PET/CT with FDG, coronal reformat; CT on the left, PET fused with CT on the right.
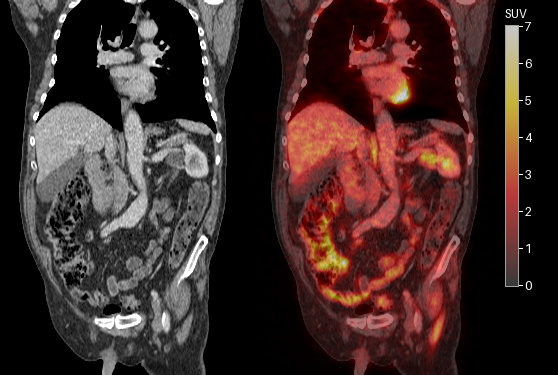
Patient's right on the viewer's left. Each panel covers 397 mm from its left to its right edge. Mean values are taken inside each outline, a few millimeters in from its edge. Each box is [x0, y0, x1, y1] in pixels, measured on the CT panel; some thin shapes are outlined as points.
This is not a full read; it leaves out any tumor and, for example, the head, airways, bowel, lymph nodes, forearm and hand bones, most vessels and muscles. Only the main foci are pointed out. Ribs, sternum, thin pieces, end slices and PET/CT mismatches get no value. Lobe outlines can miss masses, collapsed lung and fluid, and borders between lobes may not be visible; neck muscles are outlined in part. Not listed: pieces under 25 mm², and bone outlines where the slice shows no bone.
The plane lies in the middle of the trunk.
Gallbladder [40, 154, 85, 198]: SUVmean 1.3, below the liver. Left kidney, [183, 144, 207, 177], SUVmean 3.5, above the liver. The liver is at [35, 105, 110, 185], SUVmean 2.9. The left lower lobe is at [136, 82, 215, 130], SUVmean 0.3, well below the liver. Right lower lobe, [38, 71, 121, 128], SUVmean 0.6, well below the liver. The right middle lobe is at [54, 58, 103, 78], SUVmean 0.6, well below the liver. Left upper lobe, [142, 0, 202, 93], SUVmean 0.6, well below the liver. Right upper lobe [56, 0, 133, 65]: SUVmean 0.5, well below the liver. The pancreas is at [165, 137, 187, 147]. Spleen at [176, 120, 208, 134]. Stomach: [148, 127, 161, 134]. Left atrium, [114, 66, 152, 96], SUVmean 2.5, similar to the liver. Aorta, [122, 111, 147, 224] and [139, 22, 157, 36], SUVmean 2.2, below the liver. Left femoral artery: [162, 309, 169, 331]. The left external iliac or femoral artery is at [151, 291, 159, 301]. Left common iliac artery at [124, 225, 128, 226]. The right iliac artery is at [101, 221, 122, 237], SUVmean 1.8, below the liver. The left external iliac or femoral vein is at [151, 298, 161, 331], SUVmean 1.5, below the liver. Inferior vena cava [104, 133, 127, 213]: SUVmean 2.2, below the liver. Portal and splenic vein: [156, 133, 180, 147] and [75, 141, 84, 143]. Pulmonary artery, [100, 51, 132, 63] and [140, 43, 154, 55], SUVmean 1.8, below the liver. Left gluteus minimus: [194, 259, 202, 271]. Left iliopsoas [167, 257, 188, 318]: SUVmean 2.1. The left ilium is at outline 200,236 204,236 207,243 199,251 192,271 181,278, SUVmean 1.7. The left pubic bone is at [115, 313, 140, 329], SUVmean 1.5. Right pubic bone near the pubic tubercle: [94, 317, 113, 327]. The left humerus is at [204, 0, 221, 5]. Vertebra: [125, 0, 129, 1]. Right ribs at [69, 0, 79, 6] and [59, 15, 65, 21] and [54, 30, 59, 38] and [52, 54, 56, 63] and [49, 79, 54, 87] and [40, 94, 45, 102] and [33, 112, 37, 121] and [30, 137, 33, 145] and [31, 161, 36, 170]. Left ribs: [189, 9, 196, 20] and [197, 28, 202, 35] and [200, 41, 204, 50] and [202, 56, 207, 65] and [202, 77, 207, 85] and [205, 94, 211, 102] and [211, 111, 215, 121] and [216, 133, 220, 141] and [216, 156, 218, 164].
Increased uptake in or close to the left kidney lies at [169, 156, 183, 162] and [189, 159, 198, 168]; highest among them: peak SUV 6.2 in this picture.
There is also increased uptake at [67, 236, 95, 267], [76, 292, 86, 299] and [102, 296, 106, 299] (highest among them: peak SUV 6.7 in this picture), outside the named organs.